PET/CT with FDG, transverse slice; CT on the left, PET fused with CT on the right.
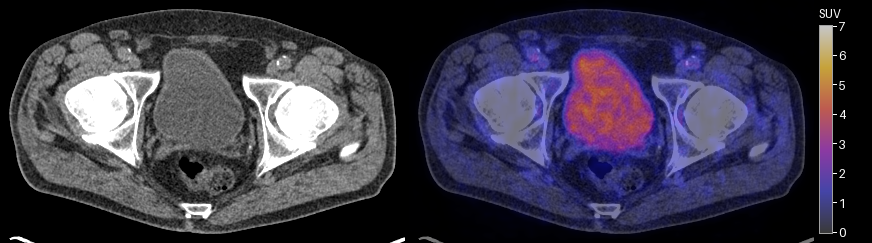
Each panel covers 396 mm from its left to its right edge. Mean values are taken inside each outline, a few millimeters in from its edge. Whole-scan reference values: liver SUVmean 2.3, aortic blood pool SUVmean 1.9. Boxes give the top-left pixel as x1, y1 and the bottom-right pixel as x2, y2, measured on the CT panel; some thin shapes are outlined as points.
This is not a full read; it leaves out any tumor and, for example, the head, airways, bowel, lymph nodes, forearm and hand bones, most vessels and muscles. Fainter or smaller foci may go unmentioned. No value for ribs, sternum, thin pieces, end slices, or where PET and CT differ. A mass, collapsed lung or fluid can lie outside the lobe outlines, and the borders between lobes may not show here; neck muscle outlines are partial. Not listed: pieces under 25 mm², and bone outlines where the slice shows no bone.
Pelvis.
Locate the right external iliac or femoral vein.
At x1=129 y1=54 x2=140 y2=67.
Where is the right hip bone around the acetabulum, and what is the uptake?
Outline 116,72 159,72 158,83 144,98 136,123 135,149 140,163 135,166 82,137 87,129 104,129 115,124 130,103 110,80 111,73; SUVmean 0.9.
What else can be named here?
Right gluteus maximus: outline 27,138 120,173 149,188 168,204 168,214 155,215 95,190 45,177 27,152; SUVmean 0.7
Left hip bone around the acetabulum: outline 243,77 273,78 293,84 292,89 280,94 270,106 270,119 277,129 312,141 313,148 257,175 257,167 265,152 265,136 259,107 246,94; SUVmean 0.9
Left external iliac or femoral vein: x1=266 y1=61 x2=278 y2=75
Left iliopsoas: x1=292 y1=56 x2=326 y2=83; SUVmean 0.9
Right femur: x1=64 y1=76 x2=127 y2=132; SUVmean 0.4
Right gluteus medius: x1=25 y1=82 x2=46 y2=137; SUVmean 0.7
Left femur: x1=275 y1=86 x2=338 y2=141 and x1=341 y1=142 x2=358 y2=157; SUVmean 0.4
Left external iliac or femoral artery: x1=276 y1=56 x2=291 y2=69
Right external iliac or femoral artery: x1=118 y1=47 x2=131 y2=60
Urinary bladder: x1=153 y1=48 x2=243 y2=139; peak SUV 4.8 in this picture
Left gluteus maximus: outline 375,154 377,170 362,184 248,217 228,220 221,217 222,210 236,199 269,182; SUVmean 0.7
Right iliopsoas: x1=81 y1=44 x2=114 y2=67; SUVmean 0.6
Coccyx or lowest sacrum: x1=182 y1=204 x2=210 y2=217
Right gluteus minimus: x1=41 y1=87 x2=58 y2=127
Increased uptake in or close to the urinary bladder lies at x1=168 y1=84 x2=203 y2=120, x1=170 y1=59 x2=193 y2=74 and x1=191 y1=113 x2=203 y2=131; brightest of these: peak SUV 4.8 in this picture.